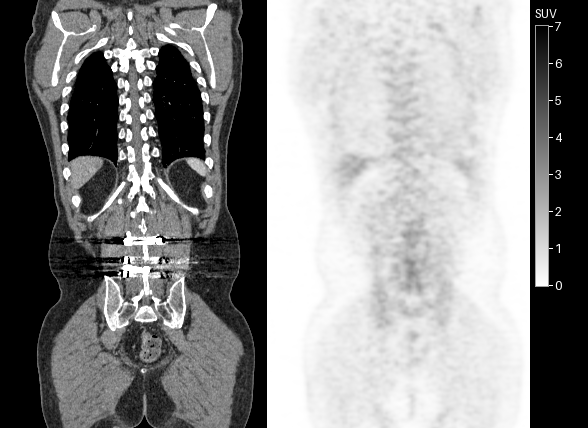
FDG PET/CT, coronal reformat; CT on the left, PET in inverted gray scale on the right.
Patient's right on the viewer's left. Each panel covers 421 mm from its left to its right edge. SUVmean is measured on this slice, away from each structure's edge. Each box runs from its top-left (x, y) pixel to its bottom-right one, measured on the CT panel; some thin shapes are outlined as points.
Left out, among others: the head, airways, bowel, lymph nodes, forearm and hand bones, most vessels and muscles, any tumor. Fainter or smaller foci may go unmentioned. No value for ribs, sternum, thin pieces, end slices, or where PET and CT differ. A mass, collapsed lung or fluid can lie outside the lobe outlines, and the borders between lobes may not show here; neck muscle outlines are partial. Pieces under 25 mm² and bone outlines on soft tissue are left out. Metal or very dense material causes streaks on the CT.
The plane lies in the back part of the trunk.
Liver, (71, 157) to (102, 188), SUVmean 1.9. The left lower lobe is at (153, 45) to (203, 164), SUVmean 0.8. The right lower lobe is at (67, 63) to (117, 164), SUVmean 0.7. The right upper lobe is at (74, 52) to (105, 83), SUVmean 0.8. Spleen (187, 157) to (205, 175): SUVmean 1.9. Left deep back muscles, (147, 191) to (187, 297) and (132, 9) to (152, 47), SUVmean 1.1. Right deep back muscles, (98, 202) to (138, 268) and (108, 13) to (127, 47) and (118, 277) to (140, 296), SUVmean 1.1. Left gluteus maximus (163, 294) to (237, 427): SUVmean 0.6. The right gluteus maximus is at (53, 296) to (129, 427), SUVmean 0.6. Right gluteus medius at (97, 283) to (103, 301). Left ilium (167, 277) to (185, 326): SUVmean 1.5. Right ilium, (104, 276) to (122, 329), SUVmean 1.7. Sacrum and coccyx outline (141, 291) (150, 291) (151, 296) (159, 299) (159, 304) (166, 302) (164, 306) (172, 314) (173, 327) (165, 325) (164, 319) (155, 308) (153, 298) (144, 292) (136, 302) (136, 310) (128, 318) (128, 323) (117, 326) (117, 314) (123, 308) (123, 304) (125, 302) (131, 304) (132, 297) (138, 296) and (135, 306) to (156, 321) and (141, 369) to (146, 371): SUVmean 1.3. Left scapula, outline (211, 3) (214, 3) (215, 8) (202, 34) (210, 54) (214, 86) (211, 85) (211, 65) (200, 31) (195, 28) (186, 30) (178, 26) (171, 26) (173, 25) (171, 23) (173, 23) (183, 28) (201, 27) (206, 19) (207, 7), SUVmean 1.5. Right scapula at outline (52, 11) (56, 13) (59, 23) (66, 31) (80, 33) (94, 27) (93, 30) (80, 34) (70, 33) (66, 37) (58, 57) (55, 85) (52, 85) (51, 81) (52, 72) (63, 40) (63, 33) (54, 24). Vertebrae (parts of 15 levels) (127, 11) to (131, 19) and (129, 26) to (131, 34) and (126, 39) to (134, 49) and (112, 48) to (150, 63) and (135, 60) to (145, 71) and (118, 61) to (128, 71) and (137, 78) to (142, 88) and (124, 80) to (128, 89) and (125, 97) to (129, 111) and (139, 97) to (143, 106) and (126, 114) to (130, 123) and (140, 114) to (145, 121) and (140, 127) to (147, 139) and (126, 129) to (131, 141) and (142, 144) to (150, 162) and (127, 146) to (134, 161) and (127, 164) to (153, 192) and (150, 186) to (154, 197) and (128, 187) to (133, 198) and (137, 196) to (148, 210) and (130, 212) to (134, 216) and (139, 219) to (145, 233) and (141, 241) to (148, 259) and (143, 275) to (148, 291): SUVmean 1.5. The right ribs are at outline (100, 39) (105, 39) (105, 42) (87, 51) (76, 62) (76, 56) (79, 52) (91, 49) and (104, 51) to (111, 57) and (111, 62) to (116, 70) and (67, 71) to (75, 81) and (118, 78) to (122, 86) and (62, 86) to (70, 96) and (119, 94) to (123, 103) and (60, 103) to (67, 113) and (120, 111) to (125, 119) and (61, 121) to (66, 131) and (119, 128) to (123, 137) and (62, 144) to (68, 153) and (119, 151) to (125, 158) and (63, 167) to (69, 178) and outline (123, 182) (122, 187) (117, 191) (116, 195) (110, 203) (91, 220) (88, 220) (88, 216) (97, 213) (103, 208) (104, 204) and (73, 195) to (79, 205). Left ribs: (165, 28) to (173, 33) and outline (157, 34) (162, 34) (165, 37) (166, 37) (166, 38) (167, 39) (169, 39) (169, 40) (170, 41) (173, 41) (176, 43) (177, 43) (178, 42) (180, 42) (181, 43) (185, 43) (190, 48) (190, 49) (192, 52) (192, 53) (189, 53) (189, 52) (185, 48) (184, 48) (183, 47) (182, 47) (180, 45) (179, 45) (178, 44) (177, 44) (175, 42) (173, 42) (172, 41) (168, 41) (167, 40) (161, 40) (161, 39) (160, 38) (158, 38) (158, 37) (157, 36) and (150, 47) to (158, 54) and (190, 61) to (199, 71) and (146, 61) to (155, 68) and (144, 76) to (150, 84) and (196, 77) to (204, 85) and (201, 92) to (207, 102) and (143, 92) to (149, 101) and (146, 109) to (152, 118) and (204, 112) to (209, 122) and (148, 126) to (154, 135) and (204, 134) to (209, 145) and (151, 147) to (158, 156) and (205, 157) to (211, 167) and outline (160, 179) (178, 198) (179, 202) (185, 204) (186, 206) (195, 207) (197, 212) (193, 212) (178, 203) (161, 185) (159, 181) and (204, 185) to (211, 196).